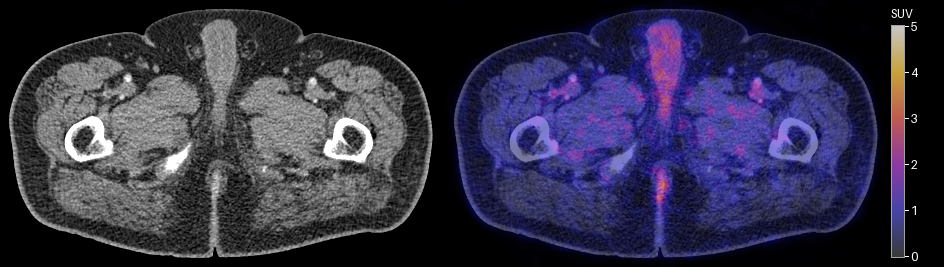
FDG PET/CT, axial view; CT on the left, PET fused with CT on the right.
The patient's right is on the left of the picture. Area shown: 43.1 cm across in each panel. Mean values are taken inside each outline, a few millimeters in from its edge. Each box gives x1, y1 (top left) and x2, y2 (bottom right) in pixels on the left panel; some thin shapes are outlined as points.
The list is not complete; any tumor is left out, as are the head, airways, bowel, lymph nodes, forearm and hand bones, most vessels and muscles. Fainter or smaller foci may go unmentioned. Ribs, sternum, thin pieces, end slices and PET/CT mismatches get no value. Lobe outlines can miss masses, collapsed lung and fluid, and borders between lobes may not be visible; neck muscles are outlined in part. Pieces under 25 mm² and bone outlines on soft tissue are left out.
Pelvis.
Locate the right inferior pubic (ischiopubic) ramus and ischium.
At x1=166 y1=144 x2=189 y2=171.
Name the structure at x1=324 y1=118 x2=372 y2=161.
Left femur, SUVmean 0.8.
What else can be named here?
Right femur: x1=65 y1=116 x2=113 y2=161; SUVmean 0.8
Left gluteus maximus: x1=257 y1=175 x2=384 y2=226; SUVmean 0.6
Right gluteus maximus: x1=55 y1=173 x2=168 y2=229; SUVmean 0.5